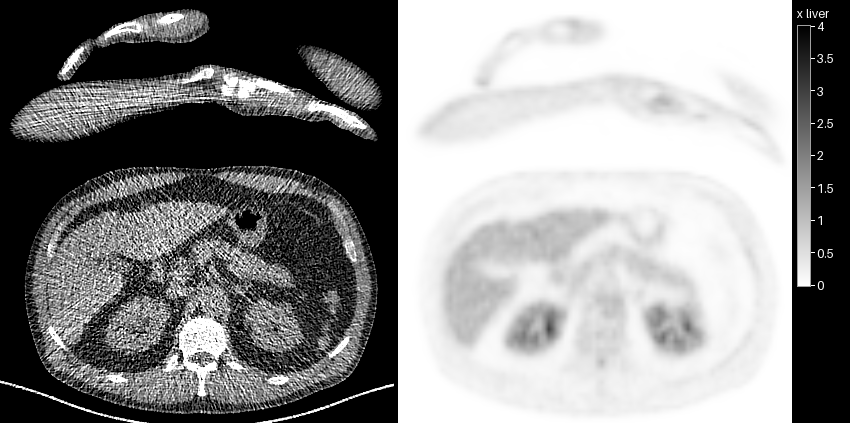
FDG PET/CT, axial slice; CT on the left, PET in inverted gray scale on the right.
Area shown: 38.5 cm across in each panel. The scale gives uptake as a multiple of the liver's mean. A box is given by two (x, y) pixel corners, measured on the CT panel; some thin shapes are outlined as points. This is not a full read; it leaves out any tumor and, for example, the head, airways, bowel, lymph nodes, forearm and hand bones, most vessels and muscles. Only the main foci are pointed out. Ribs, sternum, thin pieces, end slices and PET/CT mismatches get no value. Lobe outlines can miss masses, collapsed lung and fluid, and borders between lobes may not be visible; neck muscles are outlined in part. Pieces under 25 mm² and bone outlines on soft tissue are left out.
The slice passes through the abdomen.
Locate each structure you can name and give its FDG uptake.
On this slice:
- Left adrenal gland: (234, 284)-(250, 296)
- Gallbladder: (122, 266)-(129, 270)
- Left kidney: (245, 301)-(300, 351); mean uptake 1.5 times the liver's
- Right kidney: (105, 298)-(169, 352); mean uptake 1.6 times the liver's
- Liver: (49, 200)-(227, 346); mean uptake on this slice 0.9 times the whole liver's mean
- Pancreas: (195, 240)-(287, 282); mean uptake 0.7 times the liver's
- Spleen: (317, 320)-(330, 349) and (324, 289)-(338, 309)
- Stomach: (230, 208)-(267, 248); mean uptake 0.4 times the liver's
- Aorta: (199, 289)-(224, 316); mean uptake 0.9 times the liver's
- Inferior vena cava: (167, 286)-(190, 299)
- Portal and splenic vein: (173, 266)-(187, 280) and (228, 266)-(246, 280)
- Left deep back muscles: (207, 372)-(271, 401); mean uptake 0.2 times the liver's
- Right deep back muscles: (132, 373)-(196, 398); mean uptake 0.2 times the liver's
- Vertebra: (180, 318)-(225, 357) and outline (184, 359) (189, 364) (196, 364) (200, 367) (214, 364) (214, 369) (210, 369) (203, 376) (203, 391) (205, 394) (198, 394) (200, 379) (194, 369) (187, 368) (184, 365); mean uptake 0.6 times the liver's
- Right ribs: (49, 326)-(62, 345) and (164, 355)-(177, 371) and (107, 375)-(126, 381)
- Left ribs: (346, 244)-(354, 260) and (331, 336)-(350, 355) and (227, 362)-(245, 369) and (269, 376)-(288, 383)
Increased uptake in or close to the left kidney lies at (287, 323)-(291, 330); peak uptake 2.3 times the liver's mean. Increased uptake in or close to the right kidney lies at (148, 316)-(155, 336); peak uptake 2.9 times the liver's mean.